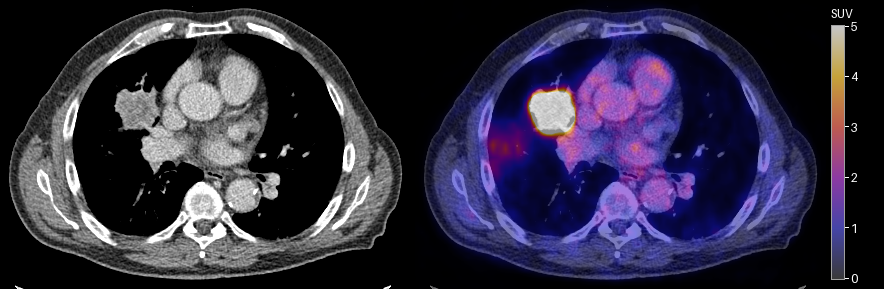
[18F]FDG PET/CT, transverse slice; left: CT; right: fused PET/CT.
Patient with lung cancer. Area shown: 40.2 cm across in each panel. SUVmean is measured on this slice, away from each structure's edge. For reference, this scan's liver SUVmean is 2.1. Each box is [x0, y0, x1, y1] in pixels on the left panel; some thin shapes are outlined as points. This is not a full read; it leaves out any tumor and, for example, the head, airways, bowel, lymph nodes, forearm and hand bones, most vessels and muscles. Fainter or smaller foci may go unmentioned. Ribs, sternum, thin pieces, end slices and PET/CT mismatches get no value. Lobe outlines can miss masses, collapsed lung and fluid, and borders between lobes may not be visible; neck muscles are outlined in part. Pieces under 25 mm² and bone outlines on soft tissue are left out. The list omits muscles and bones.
Chest.
On this slice:
- Left lower lobe: [233, 177, 327, 239]; SUVmean 0.6, well below the liver
- Right lower lobe: [84, 160, 203, 234]; SUVmean 0.5, well below the liver
- Right middle lobe: outline 96,133 134,138 134,143 129,146 140,153 140,157 135,159 119,157 117,162 114,162 117,151 125,145 124,141 119,137 88,137 and [91, 97, 114, 123]
- Left upper lobe: [224, 35, 343, 197]; SUVmean 0.4, well below the liver
- Right upper lobe: outline 168,40 194,40 194,45 170,72 160,90 155,84 124,84 112,92 110,99 92,100 95,105 93,112 83,116 78,114 81,107 78,100 86,98 85,91 92,87 91,83 114,61 and [78, 168, 121, 188] and [135, 138, 151, 152]; SUVmean 0.4, well below the liver
- Left atrium: [202, 134, 230, 159]
- Right atrium: [164, 71, 186, 104]
- Aorta: [179, 81, 220, 120] and [225, 178, 255, 211]; SUVmean 1.8, similar to the liver
- Main pulmonary artery: [216, 57, 257, 104]; SUVmean 2.0, similar to the liver
- Pulmonary artery: [150, 141, 183, 160]; SUVmean 2.1, similar to the liver
There is a focus of increased uptake in the chest, right of the midline, next to the right middle lobe and the right upper lobe (peak above SUV 5, the top of the scale), at [112, 88, 159, 136].